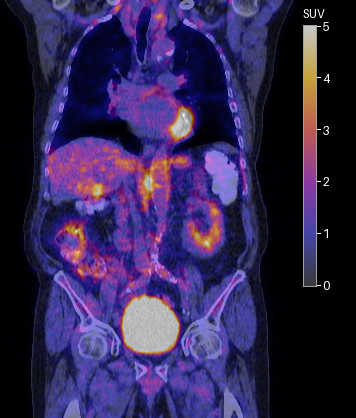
PET/CT with FDG, coronal reformat; fused image.
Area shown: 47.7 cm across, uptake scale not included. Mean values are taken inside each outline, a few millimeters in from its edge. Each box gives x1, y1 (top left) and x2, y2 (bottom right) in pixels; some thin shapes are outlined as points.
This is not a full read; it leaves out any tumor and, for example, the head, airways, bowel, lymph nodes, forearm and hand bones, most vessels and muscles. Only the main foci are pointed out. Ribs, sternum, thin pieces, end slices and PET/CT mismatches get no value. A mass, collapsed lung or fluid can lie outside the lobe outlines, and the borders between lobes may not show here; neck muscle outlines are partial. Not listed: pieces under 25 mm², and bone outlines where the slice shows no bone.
The plane lies in the middle of the trunk.
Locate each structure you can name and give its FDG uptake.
On this slice:
- Right adrenal gland: x1=130 y1=180 x2=132 y2=185
- Urinary bladder: x1=122 y1=304 x2=179 y2=355; peak above SUV 5, the top of the scale
- Left kidney: x1=181 y1=199 x2=223 y2=258
- Liver: x1=49 y1=137 x2=124 y2=205; SUVmean 2.0 outside the focus
- Left lower lobe: outline 214,109 219,109 220,111 229,109 230,115 221,120 221,128 223,131 233,131 238,147 227,141 206,141 205,143 189,145 176,153 175,146 177,144 182,144 194,138 196,134 194,127 205,127 209,123 208,114; SUVmean 0.2
- Right lower lobe: x1=49 y1=122 x2=139 y2=153; SUVmean 0.3
- Right middle lobe: x1=56 y1=99 x2=122 y2=130; SUVmean 0.6
- Left upper lobe: x1=169 y1=24 x2=228 y2=126 and x1=222 y1=116 x2=233 y2=130; SUVmean 0.6
- Right upper lobe: x1=67 y1=19 x2=130 y2=100; SUVmean 0.5
- Pancreas: x1=194 y1=174 x2=207 y2=196 and x1=116 y1=206 x2=127 y2=226
- Spleen: x1=216 y1=144 x2=229 y2=151
- Stomach: x1=173 y1=156 x2=190 y2=168; SUVmean 2.8
- Left thyroid lobe: x1=149 y1=0 x2=163 y2=29
- Right thyroid lobe: x1=133 y1=0 x2=139 y2=20
- Myocardium: x1=179 y1=127 x2=190 y2=138; peak above SUV 5, the top of the scale
- Left atrium: x1=126 y1=96 x2=178 y2=138; SUVmean 1.4
- Aorta: x1=149 y1=146 x2=168 y2=235 and x1=150 y1=39 x2=174 y2=61 and x1=150 y1=246 x2=158 y2=258; SUVmean 2.0
- Left iliac artery: outline 156,261 160,262 173,277 182,279 186,292 188,314 184,314 182,310 182,300 177,283 171,278 159,276 154,269 154,262; SUVmean 2.0
- Right iliac artery: outline 149,266 150,276 146,284 138,286 135,290 125,291 121,295 121,292 125,290 129,283 132,283 141,276; SUVmean 1.6
- Right external iliac artery: x1=112 y1=311 x2=117 y2=318
- Left external iliac vein: x1=182 y1=315 x2=188 y2=321
- Right common iliac vein: x1=137 y1=264 x2=144 y2=271
- Right iliac vein: x1=114 y1=315 x2=119 y2=325
- Inferior vena cava: outline 125,150 135,157 133,168 128,174 130,185 128,183 127,186 132,191 132,198 141,223 141,243 146,247 146,261 134,260 133,216 130,213 130,204 121,177 121,163; SUVmean 2.2
- Pulmonary artery: x1=116 y1=84 x2=153 y2=100 and x1=158 y1=73 x2=174 y2=85; SUVmean 1.4
- Left gluteus medius: x1=236 y1=283 x2=252 y2=335; SUVmean 0.9
- Right gluteus medius: x1=45 y1=291 x2=61 y2=342; SUVmean 1.0
- Left gluteus minimus: x1=223 y1=291 x2=237 y2=340; SUVmean 0.8
- Right gluteus minimus: x1=59 y1=287 x2=74 y2=333; SUVmean 1.0
- Left iliopsoas: x1=185 y1=268 x2=233 y2=318 and x1=214 y1=366 x2=224 y2=380 and x1=224 y1=349 x2=229 y2=359; SUVmean 0.9
- Right iliopsoas: x1=68 y1=276 x2=115 y2=321 and x1=78 y1=364 x2=90 y2=383; SUVmean 1.2
- Left ilium and acetabulum: outline 236,270 241,270 244,276 240,282 236,282 233,285 225,298 219,313 218,331 202,331 199,333 188,343 186,347 188,353 186,355 181,348 180,341 189,324 205,316 220,294 230,284; SUVmean 1.1
- Left pubic bone: x1=154 y1=364 x2=167 y2=381; SUVmean 1.5
- Right ilium and acetabulum: outline 60,270 66,277 70,288 80,298 95,320 108,324 118,337 120,348 116,355 111,353 111,347 107,344 106,348 100,336 88,335 83,331 79,331 81,317 65,289 54,280 55,274; SUVmean 1.2
- Right pubic bone: x1=134 y1=362 x2=146 y2=380; SUVmean 1.4
- Left clavicle: x1=180 y1=0 x2=193 y2=8; SUVmean 0.6
- Right clavicle: x1=107 y1=0 x2=118 y2=5
- Left femur: x1=189 y1=330 x2=221 y2=359 and x1=223 y1=386 x2=241 y2=417; SUVmean 0.6
- Right femur: x1=78 y1=332 x2=106 y2=359 and x1=64 y1=399 x2=79 y2=417; SUVmean 0.7
- Left humerus: x1=231 y1=0 x2=257 y2=16; SUVmean 0.4
- Right humerus: x1=53 y1=0 x2=68 y2=8; SUVmean 0.4
- Right ribs: x1=98 y1=15 x2=111 y2=21 and x1=83 y1=26 x2=92 y2=35 and x1=71 y1=47 x2=76 y2=55 and x1=67 y1=66 x2=70 y2=76 and x1=64 y1=88 x2=66 y2=96 and x1=59 y1=103 x2=63 y2=111 and x1=51 y1=120 x2=57 y2=132 and x1=45 y1=142 x2=50 y2=153 and x1=45 y1=169 x2=48 y2=175
- Left ribs: x1=183 y1=19 x2=195 y2=29 and x1=206 y1=34 x2=214 y2=42 and x1=220 y1=54 x2=224 y2=63 and x1=225 y1=71 x2=228 y2=80 and x1=227 y1=88 x2=232 y2=96 and x1=229 y1=103 x2=235 y2=111 and x1=234 y1=118 x2=240 y2=128 and x1=238 y1=137 x2=242 y2=147 and x1=241 y1=157 x2=244 y2=168 and x1=243 y1=184 x2=246 y2=194
On PET there is increased uptake at x1=122 y1=296 x2=178 y2=351, in or next to the urinary bladder (peak above SUV 5, the top of the scale). Increased uptake in or close to the left kidney lies at x1=194 y1=232 x2=198 y2=239 and x1=203 y1=238 x2=208 y2=245; highest among them: peak above SUV 5, the top of the scale.
Focal uptake in the liver, at x1=93 y1=186 x2=100 y2=196: peak SUV 4.9 in this picture. There is a focus of increased uptake in the lower neck, right of the midline, next to the right clavicle (peak SUV 3.7 in this picture), at x1=115 y1=6 x2=119 y2=10. A focus of increased uptake lies in the left thyroid lobe, at x1=155 y1=13 x2=162 y2=18; peak SUV 3.7 in this picture.
There is increased uptake outside the named organs at x1=67 y1=227 x2=79 y2=233 (peak above SUV 5, the top of the scale). Uptake is also increased at x1=144 y1=174 x2=151 y2=190 (peak above SUV 5, the top of the scale).